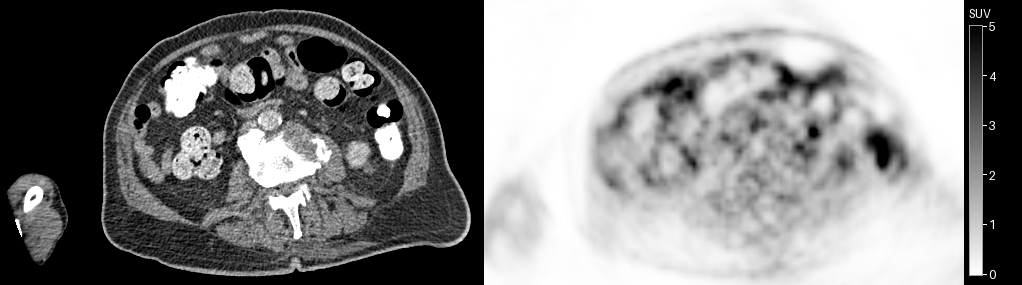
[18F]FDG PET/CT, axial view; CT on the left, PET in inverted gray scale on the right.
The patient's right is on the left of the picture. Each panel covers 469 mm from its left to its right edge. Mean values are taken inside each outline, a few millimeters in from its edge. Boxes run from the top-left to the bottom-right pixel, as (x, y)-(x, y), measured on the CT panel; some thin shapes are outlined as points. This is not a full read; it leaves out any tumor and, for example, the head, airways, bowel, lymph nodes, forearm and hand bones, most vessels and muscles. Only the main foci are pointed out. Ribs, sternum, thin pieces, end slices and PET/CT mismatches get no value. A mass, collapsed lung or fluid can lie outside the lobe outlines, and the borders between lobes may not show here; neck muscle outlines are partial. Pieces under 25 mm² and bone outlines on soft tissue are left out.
Abdominal level.
| Structure | Location | Uptake |
|---|---|---|
| left kidney | (348, 141)-(370, 167) | - |
| aorta | (258, 109)-(280, 130) | SUVmean 3.1 |
| inferior vena cava | (246, 121)-(253, 127) | - |
| left deep back muscles | (301, 195)-(360, 242) | SUVmean 1.1 |
| right deep back muscles | (221, 212)-(290, 250) | SUVmean 1.1 |
| left psoas | (321, 140)-(344, 182) | SUVmean 1.5 |
| right psoas | (229, 163)-(250, 202) | SUVmean 1.5 |
| vertebrae (parts of two levels) | (245, 140)-(302, 187) and (301, 184)-(310, 199) and outline (298, 191) (302, 194) (303, 203) (297, 204) (300, 236) (295, 237) (291, 218) (283, 208) (274, 208) (271, 198) (288, 198) | SUVmean 1.7 |
There is increased uptake outside the named organs at (384, 133)-(407, 167), (176, 78)-(198, 93), (296, 67)-(314, 86), (199, 89)-(208, 99) and (323, 83)-(334, 91) (highest among them: peak above SUV 5, the top of the scale). Uptake is also increased at (325, 127)-(334, 137) (peak above SUV 5, the top of the scale).